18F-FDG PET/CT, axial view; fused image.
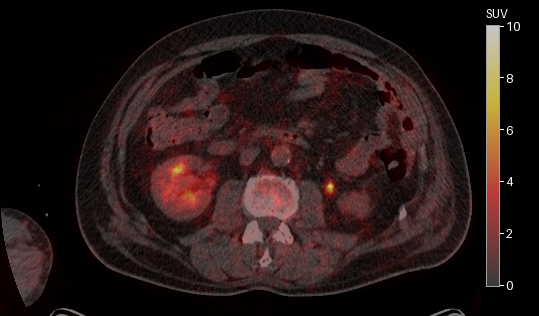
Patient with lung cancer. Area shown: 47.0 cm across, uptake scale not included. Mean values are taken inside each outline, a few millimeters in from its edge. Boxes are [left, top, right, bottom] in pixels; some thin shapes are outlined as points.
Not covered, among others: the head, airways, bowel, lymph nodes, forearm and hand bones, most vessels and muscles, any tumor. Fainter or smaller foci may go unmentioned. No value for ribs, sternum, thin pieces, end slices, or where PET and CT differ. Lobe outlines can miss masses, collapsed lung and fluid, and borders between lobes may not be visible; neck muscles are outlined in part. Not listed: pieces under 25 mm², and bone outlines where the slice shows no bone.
Abdomen.
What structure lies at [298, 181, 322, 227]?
Left psoas, SUVmean about 0.7.
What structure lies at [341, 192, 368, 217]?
Left kidney.
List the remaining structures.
Left deep back muscles: [275, 238, 334, 280]; SUVmean about 0.8
Inferior vena cava: [240, 148, 259, 163]; SUVmean about 0.9
Aorta: [271, 145, 291, 166]; SUVmean about 1.3
Vertebrae (parts of two levels): [244, 176, 298, 219] and [242, 222, 257, 242] and [279, 222, 292, 242] and [250, 230, 261, 241] and [273, 233, 284, 241] and [259, 253, 271, 265]; SUVmean about 1.8
Right psoas: [214, 180, 240, 222]; SUVmean about 0.8
Right kidney: [151, 155, 210, 219]; SUVmean about 2.8
Left rib: [400, 206, 405, 217]
Right deep back muscles: [194, 235, 256, 277]; SUVmean about 0.6
On PET there is increased uptake at [170, 162, 183, 178] and [181, 189, 195, 203], in or next to the right kidney (highest among them: peak SUV 7.6 in this picture).
There is increased uptake at [325, 183, 333, 193] (peak SUV 9.5 in this picture).